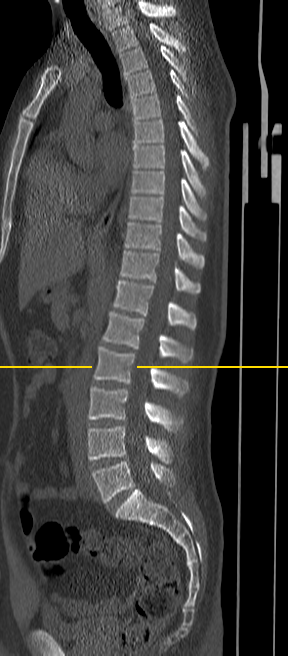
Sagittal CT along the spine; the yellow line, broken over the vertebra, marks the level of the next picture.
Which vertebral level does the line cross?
The slice is at L2.
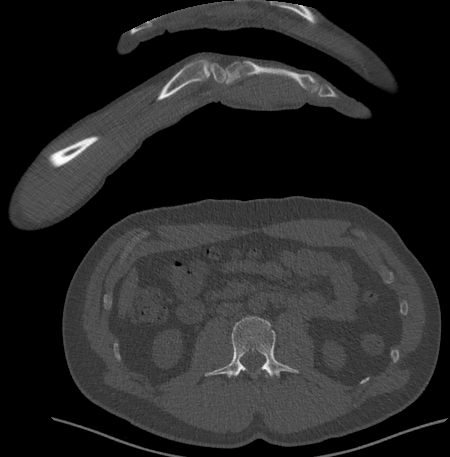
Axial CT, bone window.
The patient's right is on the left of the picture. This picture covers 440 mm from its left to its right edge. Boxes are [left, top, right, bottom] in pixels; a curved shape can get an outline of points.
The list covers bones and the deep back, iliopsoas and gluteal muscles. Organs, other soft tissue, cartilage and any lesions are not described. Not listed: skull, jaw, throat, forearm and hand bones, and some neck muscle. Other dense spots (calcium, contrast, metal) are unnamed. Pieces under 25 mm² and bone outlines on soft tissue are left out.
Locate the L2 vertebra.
Outline 245,317 259,317 270,323 274,332 274,359 297,371 280,370 279,374 269,374 262,370 265,355 261,351 248,350 239,357 239,362 247,370 230,376 227,373 206,374 231,362 234,357 232,329.
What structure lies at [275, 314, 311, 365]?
Left psoas.
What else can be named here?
Left 11th rib: [391, 349, 398, 360]
Right 10th rib: [105, 295, 111, 307]
Left 10th rib: [400, 300, 407, 313]
Right psoas: [192, 318, 228, 367]
Right 11th rib: [114, 343, 119, 359]
Right deep back muscles: [165, 378, 251, 428]
Left deep back muscles: [263, 375, 345, 428]
Left 9th rib: [386, 272, 393, 282]
Left 12th rib: [360, 377, 368, 382]